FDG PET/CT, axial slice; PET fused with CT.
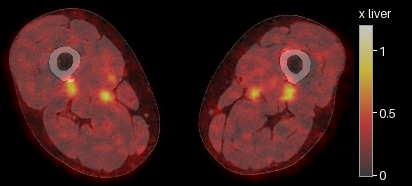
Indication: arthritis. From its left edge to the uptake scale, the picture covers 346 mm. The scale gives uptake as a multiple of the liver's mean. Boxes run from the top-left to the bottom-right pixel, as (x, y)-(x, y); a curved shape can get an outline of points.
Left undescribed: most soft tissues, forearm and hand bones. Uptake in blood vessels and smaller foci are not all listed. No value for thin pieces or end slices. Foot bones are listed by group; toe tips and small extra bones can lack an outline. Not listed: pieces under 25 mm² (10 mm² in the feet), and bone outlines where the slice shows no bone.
Thigh level.
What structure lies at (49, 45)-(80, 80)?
Right femur, about 0.1 x liver.
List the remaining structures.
Left femur: (281, 47)-(311, 83); about 0.1 x liver